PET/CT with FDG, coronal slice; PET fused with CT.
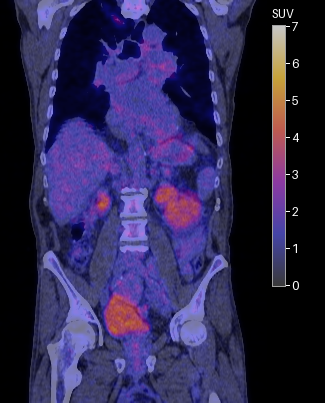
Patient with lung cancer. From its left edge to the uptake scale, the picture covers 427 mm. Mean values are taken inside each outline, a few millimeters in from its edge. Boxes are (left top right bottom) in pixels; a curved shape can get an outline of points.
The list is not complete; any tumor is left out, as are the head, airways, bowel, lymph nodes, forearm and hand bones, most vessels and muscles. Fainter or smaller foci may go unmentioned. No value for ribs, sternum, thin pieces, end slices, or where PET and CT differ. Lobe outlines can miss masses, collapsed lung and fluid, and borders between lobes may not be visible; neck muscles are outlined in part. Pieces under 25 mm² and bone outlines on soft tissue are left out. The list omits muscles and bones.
The plane lies in the middle of the trunk.
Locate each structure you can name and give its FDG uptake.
| Structure | Location | Uptake |
|---|---|---|
| left adrenal gland | (150 167 157 179) | - |
| urinary bladder | (104 302 149 338) | peak SUV 4.9 in this picture |
| liver | (46 135 113 226) | SUVmean 1.8 |
| left lower lobe | (197 126 215 141) | - |
| right lower lobe | outline 107,94 108,106 102,117 89,119 77,113 64,117 55,126 55,136 48,142 48,149 46,149 49,122 53,111 67,103 78,103 79,101 101,103 105,100 | SUVmean 0.5 |
| right middle lobe | (53 79 106 110) | SUVmean 0.6 |
| left upper lobe | (147 0 214 130) | SUVmean 0.6 |
| right upper lobe | (56 0 132 85) | SUVmean 0.5 |
| pancreas | (159 167 172 177) | SUVmean 2.2 |
| spleen | (196 167 213 200) and (188 137 209 155) | SUVmean 1.5 |
| stomach | (151 142 195 166) | SUVmean 1.9 |
| myocardium | (144 105 178 140) | SUVmean 1.7 |
| left atrium | (112 81 163 123) | SUVmean 1.5 |
| right atrium | (109 111 129 130) | SUVmean 1.4 |
| left ventricle | (147 112 166 130) | SUVmean 1.9 |
| aorta | (128 137 144 185) and (144 28 164 42) | SUVmean 1.6 |
| left iliac artery | outline 147,279 153,279 157,283 162,289 163,293 167,296 170,305 165,303 163,294 160,291 156,291 148,286 | - |
| right iliac artery | (112 276 121 284) | - |
| left iliac vein | (126 259 146 276) | SUVmean 1.6 |
| left external iliac vein | (161 304 170 316) | SUVmean 1.2 |
| right common iliac vein | (112 257 125 276) | SUVmean 1.3 |
| right iliac vein | (100 289 107 305) | - |
| inferior vena cava | (114 127 125 138) and (110 163 118 173) | - |
| pulmonary artery | (100 64 134 80) and (148 49 162 65) | SUVmean 1.5 |
On PET there is increased uptake at (109 306 140 329), (109 324 118 333) and (111 296 119 305), in or next to the urinary bladder (highest among them: peak SUV 4.9 in this picture).
There is a focus of increased uptake in the chest, left of the midline, next to the pulmonary artery (peak SUV 3.2 in this picture), at (159 64 164 68). There is a focus of increased uptake in the right lung field, in or next to the right upper lobe (peak SUV 2.9 in this picture), at (114 17 118 21). There is a focus of increased uptake in the chest, left of the midline, next to the pulmonary artery (peak SUV 2.8 in this picture), at (143 45 147 50).
Further areas of uptake in the abdomen or pelvis: (99 202 105 207); peak SUV 4.6 in this picture.